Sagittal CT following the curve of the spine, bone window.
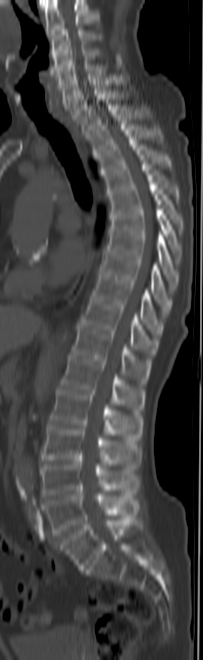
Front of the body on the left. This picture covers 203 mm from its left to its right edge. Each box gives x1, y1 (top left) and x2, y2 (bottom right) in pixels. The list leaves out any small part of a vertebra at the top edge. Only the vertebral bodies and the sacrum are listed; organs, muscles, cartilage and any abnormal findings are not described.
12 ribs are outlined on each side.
Numbering runs down from C1 and counts 12 vertebrae as thoracic, with or without ribs. That leaves four lumbar vertebrae above the sacrum. Such a spine can be numbered in other ways too.
The vertebral bodies shown are:
C2: x1=45 y1=0 x2=64 y2=34 (only partly shown)
C3: x1=52 y1=34 x2=69 y2=49
C4: x1=54 y1=50 x2=72 y2=69
C5: x1=57 y1=65 x2=74 y2=84
C6: x1=62 y1=83 x2=78 y2=99
C7: x1=67 y1=95 x2=86 y2=115
T1: x1=80 y1=113 x2=99 y2=131
T2: x1=90 y1=129 x2=110 y2=150
T3: x1=101 y1=150 x2=122 y2=169
T4: x1=106 y1=170 x2=132 y2=190
T5: x1=110 y1=190 x2=140 y2=214
T6: x1=111 y1=215 x2=143 y2=234
T7: x1=109 y1=234 x2=143 y2=255
T8: x1=101 y1=253 x2=139 y2=279
T9: x1=93 y1=278 x2=133 y2=304
T10: x1=82 y1=304 x2=122 y2=329
T11: x1=74 y1=330 x2=110 y2=359
T12: x1=63 y1=360 x2=101 y2=389
L1: x1=52 y1=390 x2=91 y2=424
L2: x1=41 y1=429 x2=83 y2=459
L3: x1=41 y1=465 x2=81 y2=494
L4: x1=46 y1=495 x2=85 y2=531
Sacrum and coccyx: x1=61 y1=520 x2=169 y2=634